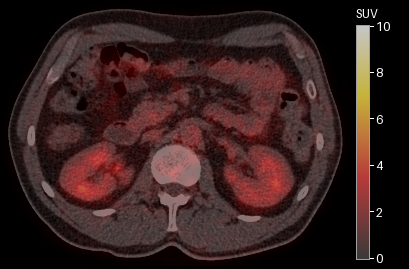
PET/CT with FDG, axial view; fused image.
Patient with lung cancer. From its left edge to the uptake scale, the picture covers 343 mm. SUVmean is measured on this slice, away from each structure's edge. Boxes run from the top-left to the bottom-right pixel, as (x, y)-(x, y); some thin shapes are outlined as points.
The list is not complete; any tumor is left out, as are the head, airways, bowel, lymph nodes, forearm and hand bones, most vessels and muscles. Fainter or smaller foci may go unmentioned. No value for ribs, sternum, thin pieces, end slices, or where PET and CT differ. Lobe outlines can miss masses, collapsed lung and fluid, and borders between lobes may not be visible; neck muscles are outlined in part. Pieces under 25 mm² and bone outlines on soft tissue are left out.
The slice passes through the abdomen.
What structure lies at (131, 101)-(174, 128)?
Pancreas, mean SUV 1.6.
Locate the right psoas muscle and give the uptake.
At (135, 164)-(151, 188); mean SUV 0.8.
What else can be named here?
IVC: (143, 130)-(157, 140)
Right kidney: (60, 141)-(116, 200) and (121, 167)-(133, 182); mean SUV 2.6
Left ribs: (306, 80)-(314, 97) and (317, 133)-(322, 148) and (298, 186)-(307, 199) and (238, 215)-(259, 220)
Right ribs: (47, 70)-(57, 82) and (27, 126)-(34, 143) and (41, 181)-(53, 195) and (94, 209)-(113, 214)
Left psoas muscle: (203, 164)-(213, 191)
Right paraspinal muscles: (81, 204)-(165, 242); mean SUV 0.5
Left kidney: (224, 146)-(293, 206); mean SUV 2.5
Vertebra: (152, 146)-(200, 185) and (161, 194)-(186, 231); mean SUV 1.2
Left paraspinal muscles: (178, 206)-(256, 246); mean SUV 0.5
Aorta: (180, 124)-(202, 143); mean SUV 1.8